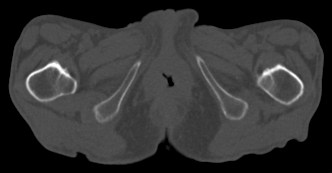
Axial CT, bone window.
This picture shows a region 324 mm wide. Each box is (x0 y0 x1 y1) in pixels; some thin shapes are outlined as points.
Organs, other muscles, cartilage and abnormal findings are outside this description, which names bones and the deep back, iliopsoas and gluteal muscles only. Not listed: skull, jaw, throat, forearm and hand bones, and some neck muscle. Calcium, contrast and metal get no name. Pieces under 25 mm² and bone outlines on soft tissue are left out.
The slice passes through the pelvis.
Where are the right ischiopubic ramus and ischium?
Outline 138,60 136,75 120,102 119,110 108,121 98,121 92,110 94,106 108,99 120,87.
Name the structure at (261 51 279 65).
Left iliopsoas muscle.
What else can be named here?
Left ischiopubic ramus and ischium: outline 195,56 205,62 221,88 245,100 248,109 242,118 229,119 224,115
Left femur: (256 63 304 104)
Right femur: (25 60 76 101)
Right gluteus maximus: (24 105 123 152)
Left gluteus maximus: (212 111 305 153)